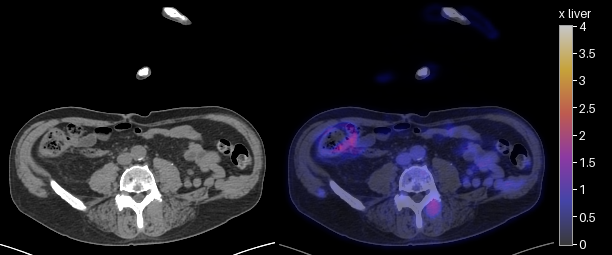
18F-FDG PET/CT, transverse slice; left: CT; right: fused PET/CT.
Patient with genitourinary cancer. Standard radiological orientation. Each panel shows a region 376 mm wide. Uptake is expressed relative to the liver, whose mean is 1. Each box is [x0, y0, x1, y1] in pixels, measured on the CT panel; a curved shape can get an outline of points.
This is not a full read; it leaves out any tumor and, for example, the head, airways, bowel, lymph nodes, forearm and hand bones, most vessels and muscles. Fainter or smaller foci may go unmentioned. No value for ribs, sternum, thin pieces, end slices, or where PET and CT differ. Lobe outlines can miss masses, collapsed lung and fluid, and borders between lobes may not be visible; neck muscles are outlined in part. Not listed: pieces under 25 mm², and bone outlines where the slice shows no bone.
Level of the iliac crests.
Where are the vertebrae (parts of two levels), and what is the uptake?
At [119, 166, 161, 227] and [117, 196, 122, 205]; mean uptake 0.7 times the liver's.
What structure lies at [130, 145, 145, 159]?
Aorta, mean uptake 0.8 times the liver's.
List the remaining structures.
Left deep back muscles: [146, 200, 191, 234]; mean uptake 0.4 times the liver's
Right deep back muscles: [89, 204, 136, 235]; mean uptake 0.3 times the liver's
Left psoas: [154, 160, 180, 190]; mean uptake 0.2 times the liver's
Right ilium: outline 50,181 54,181 70,195 81,201 85,208 80,209 72,206 53,189; mean uptake 0.4 times the liver's
Right psoas: [91, 164, 116, 193]; mean uptake 0.2 times the liver's
Inferior vena cava: [117, 153, 130, 164]; mean uptake 0.8 times the liver's